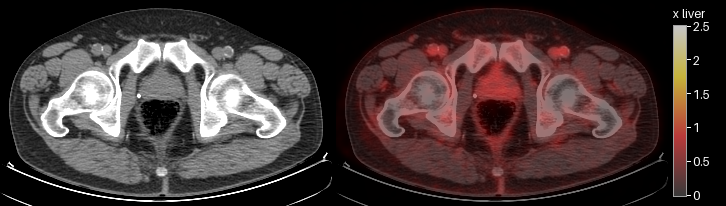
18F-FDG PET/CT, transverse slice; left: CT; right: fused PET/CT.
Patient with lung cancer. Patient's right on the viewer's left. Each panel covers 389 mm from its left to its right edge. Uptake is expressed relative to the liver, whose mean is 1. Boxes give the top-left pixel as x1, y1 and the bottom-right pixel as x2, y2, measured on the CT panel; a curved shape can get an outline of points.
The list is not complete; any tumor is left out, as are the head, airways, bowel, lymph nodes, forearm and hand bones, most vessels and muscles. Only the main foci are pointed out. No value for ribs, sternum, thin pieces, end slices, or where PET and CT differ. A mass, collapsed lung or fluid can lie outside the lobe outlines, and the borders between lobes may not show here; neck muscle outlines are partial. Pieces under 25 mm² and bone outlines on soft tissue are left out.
Pelvis.
The bladder is at x1=155 y1=63 x2=165 y2=73. Left femoral artery: x1=224 y1=47 x2=233 y2=57. The right femoral artery is at x1=92 y1=44 x2=101 y2=54. Left femoral vein: x1=212 y1=47 x2=223 y2=58. Right femoral vein: x1=102 y1=45 x2=111 y2=55. Left gluteus maximus, x1=181 y1=135 x2=293 y2=177, about 0.2 x liver. The right gluteus maximus is at x1=49 y1=140 x2=141 y2=182, about 0.2 x liver. Left iliopsoas muscle x1=236 y1=54 x2=264 y2=92: about 0.3 x liver. Right iliopsoas muscle, x1=62 y1=50 x2=91 y2=69, about 0.3 x liver. The left pelvic bone around the acetabulum is at x1=200 y1=67 x2=226 y2=137, about 0.4 x liver. Left pubis, x1=163 y1=40 x2=203 y2=71, about 0.4 x liver. The right pelvic bone is at outline 139,40 156,44 159,55 138,72 132,71 127,64 121,66 118,75 119,133 114,136 96,123 90,114 103,108 114,96 115,84 109,68 127,56, about 0.5 x liver. Coccyx or lowest sacrum: x1=157 y1=168 x2=166 y2=175. The left femur is at x1=208 y1=74 x2=285 y2=137, about 0.2 x liver. The right femur is at x1=41 y1=70 x2=113 y2=136, about 0.2 x liver.